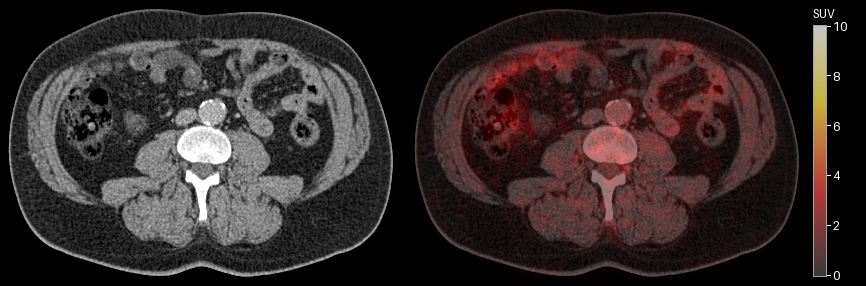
FDG PET/CT, axial slice; CT on the left, PET fused with CT on the right.
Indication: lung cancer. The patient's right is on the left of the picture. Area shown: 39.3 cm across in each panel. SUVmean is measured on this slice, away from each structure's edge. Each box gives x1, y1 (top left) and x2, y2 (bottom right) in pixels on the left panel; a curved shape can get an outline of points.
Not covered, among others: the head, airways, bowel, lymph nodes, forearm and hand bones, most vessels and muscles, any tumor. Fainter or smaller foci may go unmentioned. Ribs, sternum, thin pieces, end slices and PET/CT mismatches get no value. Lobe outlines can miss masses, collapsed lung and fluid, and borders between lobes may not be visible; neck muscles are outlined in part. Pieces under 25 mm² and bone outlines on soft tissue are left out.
Abdomen.
[{"structure": "aorta", "location": "x1=198 y1=100 x2=225 y2=124", "uptake": "mean SUV 1.7"}, {"structure": "IVC", "location": "x1=175 y1=109 x2=195 y2=124", "uptake": "mean SUV 1.0"}, {"structure": "left paraspinal muscles", "location": "x1=209 y1=186 x2=275 y2=242", "uptake": "mean SUV 0.9"}, {"structure": "right paraspinal muscles", "location": "x1=126 y1=185 x2=195 y2=242", "uptake": "mean SUV 0.9"}, {"structure": "left psoas muscle", "location": "x1=232 y1=132 x2=266 y2=177", "uptake": "mean SUV 1.3"}, {"structure": "right psoas muscle", "location": "x1=136 y1=132 x2=175 y2=174", "uptake": "mean SUV 1.1"}, {"structure": "vertebra", "location": "x1=178 y1=127 x2=230 y2=164 and outline 187,173 201,182 218,176 218,182 211,184 204,194 206,216 203,219 199,218 196,188 192,182 185,179", "uptake": "mean SUV 2.0"}]